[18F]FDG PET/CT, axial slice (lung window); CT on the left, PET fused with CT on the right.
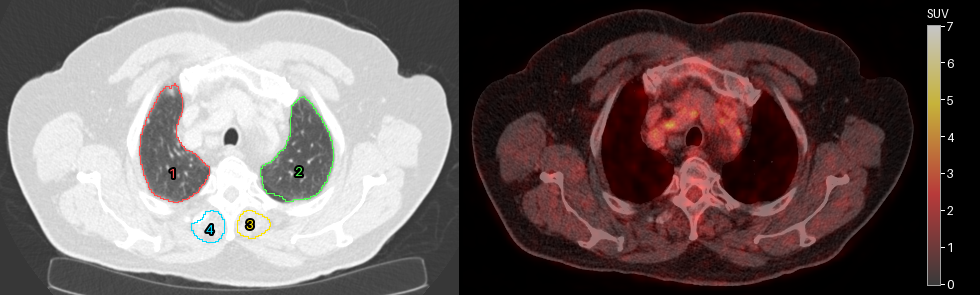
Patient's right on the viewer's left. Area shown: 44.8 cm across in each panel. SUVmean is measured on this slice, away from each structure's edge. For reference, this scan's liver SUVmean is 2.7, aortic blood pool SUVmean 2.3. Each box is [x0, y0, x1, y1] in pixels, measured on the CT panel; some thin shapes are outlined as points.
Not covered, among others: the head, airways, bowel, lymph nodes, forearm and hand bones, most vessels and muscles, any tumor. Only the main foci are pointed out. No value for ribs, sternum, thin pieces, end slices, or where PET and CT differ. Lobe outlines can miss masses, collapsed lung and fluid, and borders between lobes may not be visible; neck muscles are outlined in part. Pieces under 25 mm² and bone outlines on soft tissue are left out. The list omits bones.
The slice passes through the thoracic inlet.
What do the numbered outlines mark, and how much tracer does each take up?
1: right upper lobe, SUVmean 0.8, well below the liver
2: left upper lobe, SUVmean 0.6, well below the liver
3: left deep back muscles, SUVmean 1.1
4: right deep back muscles, SUVmean 1.1
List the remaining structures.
Left lower lobe: [268, 194, 284, 202]